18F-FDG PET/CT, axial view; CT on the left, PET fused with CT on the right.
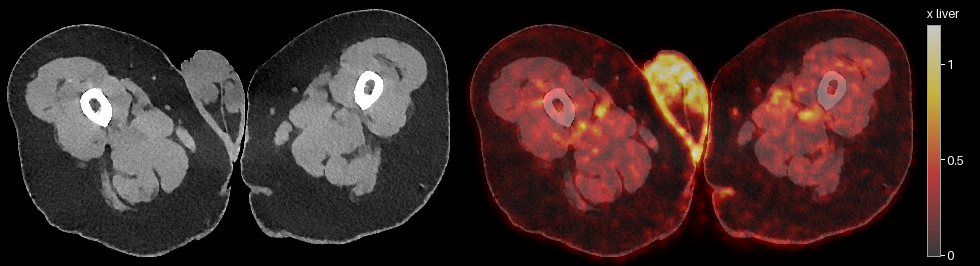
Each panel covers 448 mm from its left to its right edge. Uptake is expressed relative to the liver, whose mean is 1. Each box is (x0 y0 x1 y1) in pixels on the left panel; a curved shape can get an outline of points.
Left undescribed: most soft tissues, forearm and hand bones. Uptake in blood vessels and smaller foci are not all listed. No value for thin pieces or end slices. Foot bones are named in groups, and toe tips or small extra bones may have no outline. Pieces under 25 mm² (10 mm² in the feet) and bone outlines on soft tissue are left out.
The slice passes through the thighs.
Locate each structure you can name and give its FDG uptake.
Structures:
Left femur: (354 70 384 109); mean uptake 0.2 times the liver's
Right femur: (79 87 112 126); mean uptake 0.3 times the liver's